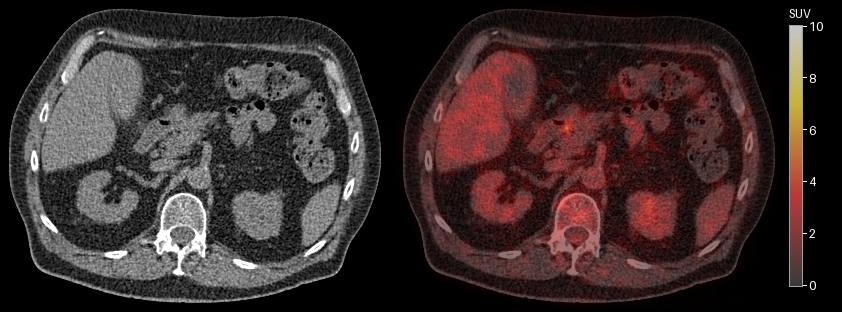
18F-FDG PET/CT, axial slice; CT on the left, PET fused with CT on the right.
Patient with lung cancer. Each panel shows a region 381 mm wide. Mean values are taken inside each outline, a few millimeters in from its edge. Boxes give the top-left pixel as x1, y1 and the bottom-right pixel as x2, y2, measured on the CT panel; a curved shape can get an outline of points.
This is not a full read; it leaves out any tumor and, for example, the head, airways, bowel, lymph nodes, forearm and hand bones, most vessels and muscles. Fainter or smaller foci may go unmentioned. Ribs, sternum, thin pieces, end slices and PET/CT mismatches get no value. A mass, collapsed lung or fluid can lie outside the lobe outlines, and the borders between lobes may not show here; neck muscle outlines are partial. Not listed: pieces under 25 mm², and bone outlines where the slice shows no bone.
The slice passes through the abdomen.
Structures:
Gallbladder: x1=110 y1=59 x2=141 y2=116; SUVmean about 1.3, below the liver
Left kidney: x1=232 y1=191 x2=283 y2=240; SUVmean about 2.5, similar to the liver
Right kidney: x1=76 y1=170 x2=138 y2=223; SUVmean about 2.3, similar to the liver
Liver: x1=41 y1=51 x2=134 y2=170; SUVmean about 2.5
Pancreas: x1=162 y1=111 x2=218 y2=156; SUVmean about 1.8, below the liver
Spleen: x1=301 y1=184 x2=340 y2=244; SUVmean about 1.8, below the liver
Stomach: x1=176 y1=108 x2=183 y2=112
Aorta: x1=187 y1=167 x2=211 y2=189; SUVmean about 2.1, below the liver
Inferior vena cava: x1=150 y1=159 x2=175 y2=170
Portal and splenic vein: x1=186 y1=133 x2=198 y2=143
Left deep back muscles: x1=187 y1=253 x2=266 y2=284; SUVmean about 1.0
Right deep back muscles: x1=89 y1=248 x2=171 y2=277; SUVmean about 0.9
Vertebrae (parts of two levels): x1=144 y1=193 x2=206 y2=255 and x1=167 y1=245 x2=194 y2=273; SUVmean about 2.5
Right ribs: x1=39 y1=102 x2=48 y2=120 and x1=32 y1=150 x2=37 y2=169 and x1=41 y1=214 x2=57 y2=232 and x1=104 y1=251 x2=126 y2=257
Left ribs: x1=352 y1=131 x2=357 y2=150 and x1=344 y1=177 x2=354 y2=198 and x1=306 y1=241 x2=325 y2=253 and x1=235 y1=259 x2=257 y2=267
Increased uptake in or close to the left kidney lies at x1=252 y1=202 x2=256 y2=211; peak SUV 4.3 in this picture.